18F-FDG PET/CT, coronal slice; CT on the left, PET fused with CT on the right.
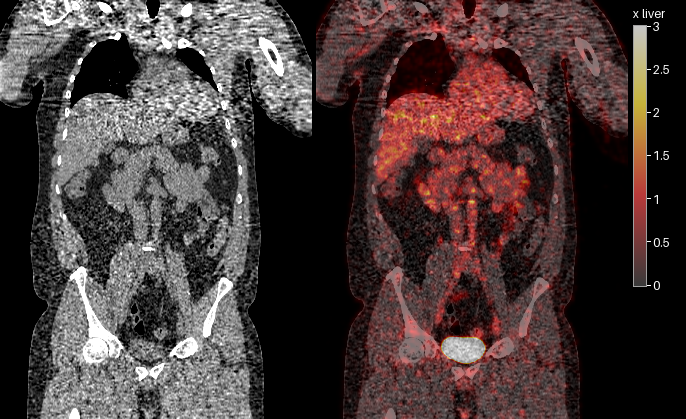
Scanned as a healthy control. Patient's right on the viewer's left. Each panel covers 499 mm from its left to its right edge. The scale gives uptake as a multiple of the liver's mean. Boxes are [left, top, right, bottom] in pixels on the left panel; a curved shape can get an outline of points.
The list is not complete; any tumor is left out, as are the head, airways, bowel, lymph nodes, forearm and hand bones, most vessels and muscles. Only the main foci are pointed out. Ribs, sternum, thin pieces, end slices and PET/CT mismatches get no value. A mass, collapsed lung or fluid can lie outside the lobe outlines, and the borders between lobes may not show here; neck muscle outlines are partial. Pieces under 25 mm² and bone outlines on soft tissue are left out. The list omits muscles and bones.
The plane lies in the middle of the trunk.
Outlined structures:
Urinary bladder: [128, 338, 164, 359]; peak above 3 times the liver's mean, the top of the scale
Gallbladder: [101, 144, 113, 153]; mean uptake 0.2 times the liver's
Liver: [58, 94, 173, 185]; here 1.0 times the whole liver's mean
Right lower lobe: [71, 101, 75, 106]
Right middle lobe: [70, 73, 131, 100]; mean uptake 0.3 times the liver's
Left upper lobe: outline 182,50 192,50 201,57 217,90 207,81 194,74 182,62 177,56 177,53; mean uptake 0.2 times the liver's
Right upper lobe: [79, 37, 137, 77]; mean uptake 0.2 times the liver's
Pancreas: [114, 148, 178, 200]; mean uptake 0.7 times the liver's
Stomach: [161, 126, 189, 147]; mean uptake 0.6 times the liver's
Left thyroid lobe: [155, 4, 164, 20]
Right thyroid lobe: [140, 3, 150, 22]; mean uptake 0.5 times the liver's
Myocardium: [174, 81, 217, 118]; mean uptake 0.8 times the liver's
Right atrium: [133, 73, 156, 104]; mean uptake 0.9 times the liver's
Left ventricle: [185, 86, 211, 112]; mean uptake 0.8 times the liver's
Right ventricle: [149, 69, 192, 115]; mean uptake 0.9 times the liver's
Aorta: [146, 59, 168, 85] and [151, 195, 160, 241]; mean uptake 0.9 times the liver's
Left iliac artery: outline 158,251 161,253 170,286 167,285 158,267
Left external iliac artery: [177, 314, 182, 323]
Right iliac artery: outline 143,267 144,273 142,280 135,287 128,301 124,304 127,293
Left iliac vein: [146, 252, 156, 273]
Left external iliac or femoral vein: [176, 321, 182, 336]
Right iliac vein: [118, 305, 126, 324] and [136, 255, 145, 273]
Inferior vena cava: [133, 205, 146, 238]; mean uptake 0.6 times the liver's
Pulmonary artery: [168, 62, 182, 69]